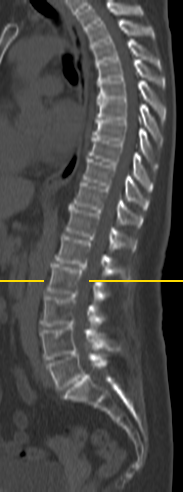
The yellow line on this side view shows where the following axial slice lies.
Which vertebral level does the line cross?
The line runs through the body of L2.
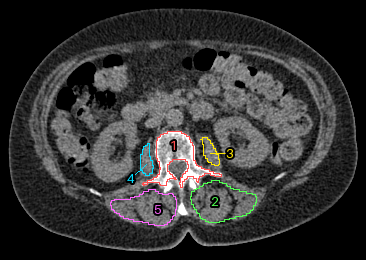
CT, axial slice, soft-tissue window.
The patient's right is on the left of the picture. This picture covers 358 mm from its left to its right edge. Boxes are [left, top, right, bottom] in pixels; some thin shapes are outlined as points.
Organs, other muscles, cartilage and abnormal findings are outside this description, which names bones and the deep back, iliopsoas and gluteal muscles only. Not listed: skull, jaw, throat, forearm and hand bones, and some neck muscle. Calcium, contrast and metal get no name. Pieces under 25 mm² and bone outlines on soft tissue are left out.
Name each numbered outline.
1: L2
2: left paraspinal muscles
3: left psoas muscle
4: right psoas muscle
5: right paraspinal muscles
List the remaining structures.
Part of L1: [179, 205, 186, 213] and [190, 180, 195, 187] and [165, 183, 170, 190]
Right rib 12: [90, 189, 99, 195]